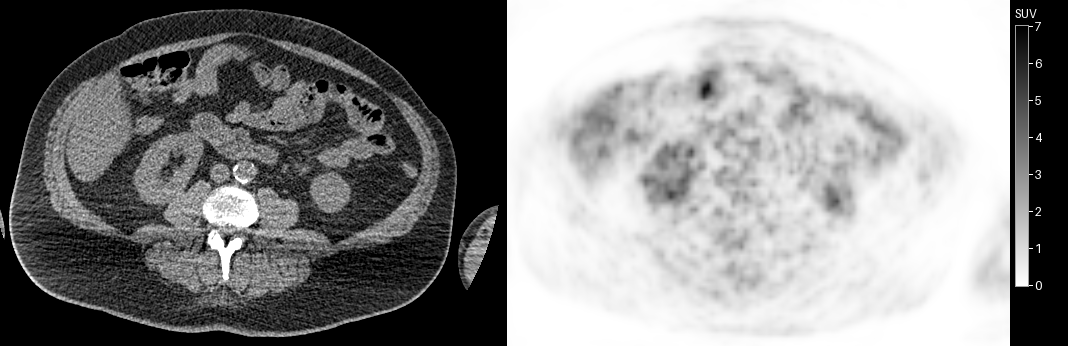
PET/CT with FDG, axial view; left: CT; right: PET, darker meaning more uptake.
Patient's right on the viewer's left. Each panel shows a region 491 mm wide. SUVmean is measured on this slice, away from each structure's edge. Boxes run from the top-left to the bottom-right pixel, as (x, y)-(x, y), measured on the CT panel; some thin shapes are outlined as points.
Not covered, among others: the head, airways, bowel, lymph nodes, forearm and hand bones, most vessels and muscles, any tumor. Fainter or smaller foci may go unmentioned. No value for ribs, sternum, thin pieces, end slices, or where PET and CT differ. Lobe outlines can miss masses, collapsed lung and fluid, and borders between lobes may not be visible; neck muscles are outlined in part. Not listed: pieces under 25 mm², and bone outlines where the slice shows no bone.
Abdominal level.
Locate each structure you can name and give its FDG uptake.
[{"structure": "left kidney", "location": "(311, 173)-(350, 212)", "uptake": "SUVmean 2.7, similar to the liver"}, {"structure": "right kidney", "location": "(134, 133)-(202, 204)", "uptake": "SUVmean 3.0, above the liver"}, {"structure": "liver", "location": "(66, 72)-(130, 181)", "uptake": "SUVmean 2.4"}, {"structure": "aorta", "location": "(232, 160)-(254, 182)", "uptake": "SUVmean 1.8, below the liver"}, {"structure": "inferior vena cava", "location": "(211, 163)-(230, 182)", "uptake": "SUVmean 2.3, similar to the liver"}, {"structure": "left deep back muscles", "location": "(234, 248)-(304, 295)", "uptake": "SUVmean 1.1"}, {"structure": "right deep back muscles", "location": "(151, 245)-(218, 290)", "uptake": "SUVmean 1.0"}, {"structure": "left psoas", "location": "(259, 189)-(296, 235)", "uptake": "SUVmean 0.9"}, {"structure": "right psoas", "location": "(165, 182)-(207, 228)", "uptake": "SUVmean 1.5"}, {"structure": "vertebrae (parts of two levels)", "location": "outline (223, 188) (234, 188) (250, 194) (258, 213) (253, 222) (248, 225) (232, 222) (244, 217) (248, 208) (243, 204) (244, 199) (225, 190) (223, 192) and (205, 206)-(214, 221) and (208, 231)-(216, 242) and outline (217, 234) (222, 240) (223, 248) (227, 248) (229, 242) (234, 239) (241, 240) (239, 249) (235, 249) (228, 259) (227, 278) (223, 278) (222, 256) (219, 250) (211, 245) (212, 239)"}]
On PET there is increased uptake at (324, 198)-(331, 205), in or next to the left kidney (peak SUV 4.8 in this picture). On PET there is increased uptake at (159, 190)-(170, 198), (173, 175)-(180, 185) and (182, 149)-(185, 155), in or next to the right kidney (brightest of these: peak SUV 5.1 in this picture).
There is increased uptake outside the named organs at (193, 79)-(205, 98) (peak SUV 6.5 in this picture).